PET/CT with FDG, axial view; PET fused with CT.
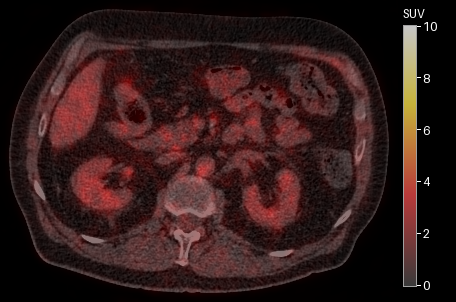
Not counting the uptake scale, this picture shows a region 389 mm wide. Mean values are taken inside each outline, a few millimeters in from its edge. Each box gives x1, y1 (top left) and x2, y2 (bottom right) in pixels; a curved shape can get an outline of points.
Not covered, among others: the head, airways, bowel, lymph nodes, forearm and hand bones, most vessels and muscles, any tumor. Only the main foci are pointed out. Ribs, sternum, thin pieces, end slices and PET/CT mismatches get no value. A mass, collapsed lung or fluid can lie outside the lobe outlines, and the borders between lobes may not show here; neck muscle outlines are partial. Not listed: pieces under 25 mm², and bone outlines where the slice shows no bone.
The slice passes through the abdomen.
Left kidney, x1=242 y1=168 x2=300 y2=226, SUVmean 2.2, similar to the liver. The right kidney is at x1=70 y1=158 x2=132 y2=209, SUVmean 2.4, similar to the liver. The liver is at x1=50 y1=58 x2=104 y2=146, SUVmean 2.3. The pancreas is at x1=158 y1=121 x2=197 y2=149, SUVmean 1.8, below the liver. The aorta is at x1=195 y1=155 x2=214 y2=175, SUVmean 2.4, similar to the liver. Inferior vena cava at x1=159 y1=152 x2=180 y2=163. Left deep back muscles x1=192 y1=238 x2=267 y2=275: SUVmean 1.0. Right deep back muscles x1=95 y1=235 x2=175 y2=268: SUVmean 0.9. Right psoas at x1=155 y1=199 x2=161 y2=217. The vertebra is at x1=167 y1=205 x2=212 y2=217 and x1=173 y1=230 x2=200 y2=264, SUVmean 1.2. The right ribs are at x1=39 y1=113 x2=46 y2=134 and x1=35 y1=179 x2=44 y2=198 and x1=81 y1=235 x2=101 y2=241. Left ribs at x1=356 y1=138 x2=364 y2=160 and x1=335 y1=209 x2=351 y2=226 and x1=272 y1=250 x2=292 y2=255.